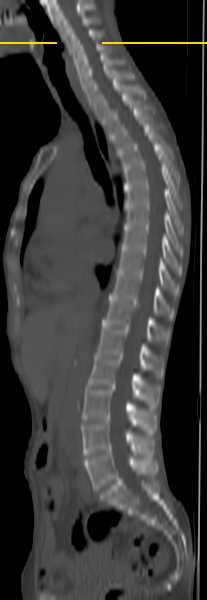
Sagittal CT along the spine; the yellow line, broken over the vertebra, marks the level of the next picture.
The line runs through the body of C4.
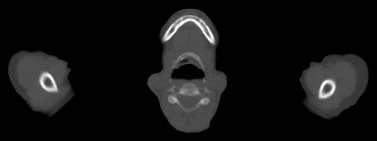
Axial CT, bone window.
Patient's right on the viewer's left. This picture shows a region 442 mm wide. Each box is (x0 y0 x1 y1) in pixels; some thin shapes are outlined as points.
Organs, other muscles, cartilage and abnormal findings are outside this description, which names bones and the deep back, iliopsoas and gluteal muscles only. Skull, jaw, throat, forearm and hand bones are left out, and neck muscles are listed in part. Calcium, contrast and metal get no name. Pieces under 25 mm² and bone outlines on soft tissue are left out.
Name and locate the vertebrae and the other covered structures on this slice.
[{"structure": "C4", "location": "(168 83 209 95)"}, {"structure": "part of C5", "location": "(168 96 177 101) and (199 100 207 103)"}, {"structure": "left humerus", "location": "(318 78 336 99)"}, {"structure": "right humerus", "location": "(39 71 57 92)"}]